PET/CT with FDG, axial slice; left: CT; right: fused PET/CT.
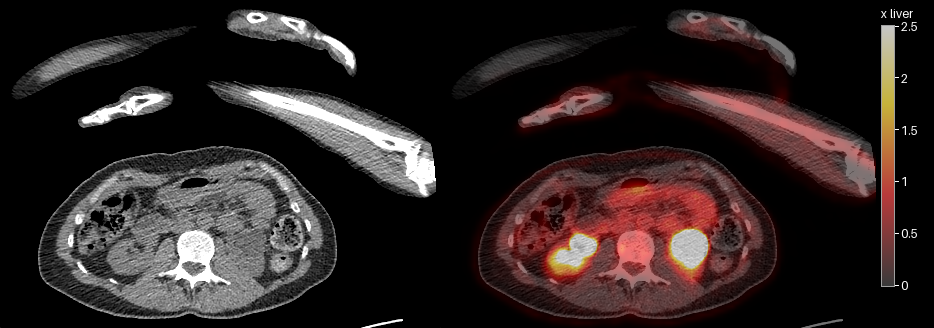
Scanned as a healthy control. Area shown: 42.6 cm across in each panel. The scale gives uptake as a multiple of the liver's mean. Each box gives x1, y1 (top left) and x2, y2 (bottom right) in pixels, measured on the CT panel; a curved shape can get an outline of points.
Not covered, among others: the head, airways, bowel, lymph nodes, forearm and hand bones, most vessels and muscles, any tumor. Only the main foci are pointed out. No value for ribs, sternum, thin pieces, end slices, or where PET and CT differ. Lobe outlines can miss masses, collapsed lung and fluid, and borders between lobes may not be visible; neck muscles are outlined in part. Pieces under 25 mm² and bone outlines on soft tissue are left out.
Abdomen.
The left kidney is at x1=240 y1=254 x2=265 y2=276, above the display maximum of 2.5 x liver. The right kidney is at x1=107 y1=240 x2=149 y2=274, about 2.4 x liver. Liver: x1=79 y1=221 x2=96 y2=254. The stomach with its contents is at x1=153 y1=175 x2=233 y2=205, about 0.7 x liver. Aorta: x1=197 y1=212 x2=213 y2=230. Left paraspinal muscles x1=196 y1=283 x2=257 y2=311: about 0.2 x liver. Right paraspinal muscles x1=125 y1=279 x2=187 y2=309: about 0.2 x liver. Left psoas muscle, x1=215 y1=241 x2=235 y2=272, about 0.4 x liver. Right psoas muscle x1=153 y1=239 x2=174 y2=268: about 0.3 x liver. Left humerus, x1=409 y1=152 x2=431 y2=193, about 0.1 x liver. Vertebra x1=167 y1=230 x2=223 y2=288: about 0.8 x liver. Right ribs at x1=76 y1=215 x2=81 y2=223 and x1=68 y1=235 x2=72 y2=245 and x1=78 y1=262 x2=86 y2=271. Left ribs at x1=292 y1=202 x2=298 y2=211 and x1=305 y1=219 x2=309 y2=229 and x1=302 y1=247 x2=306 y2=254.
Increased uptake in or close to the left kidney lies at x1=231 y1=229 x2=267 y2=268; peak above the display maximum of 2.5 x liver. On PET there is increased uptake at x1=114 y1=234 x2=156 y2=267, in or next to the right kidney (peak above the display maximum of 2.5 x liver).